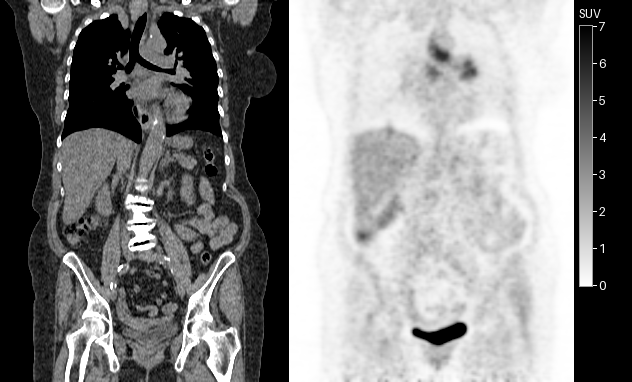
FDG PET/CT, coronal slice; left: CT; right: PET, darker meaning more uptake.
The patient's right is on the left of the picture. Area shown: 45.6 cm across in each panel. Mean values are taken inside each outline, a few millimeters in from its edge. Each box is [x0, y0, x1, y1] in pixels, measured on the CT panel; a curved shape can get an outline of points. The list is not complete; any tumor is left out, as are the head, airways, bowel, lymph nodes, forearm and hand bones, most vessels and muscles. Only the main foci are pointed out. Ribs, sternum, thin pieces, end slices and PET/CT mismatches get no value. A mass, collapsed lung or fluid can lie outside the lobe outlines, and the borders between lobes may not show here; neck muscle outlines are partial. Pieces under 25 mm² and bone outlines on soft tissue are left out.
The plane lies in the middle of the trunk.
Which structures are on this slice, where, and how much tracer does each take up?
Anatomy and uptake:
- Left adrenal: [159, 152, 174, 169]
- Bladder: [123, 322, 177, 344]; peak above the display maximum of SUV 7
- Left kidney: [180, 172, 194, 205]
- Right kidney: [95, 182, 111, 216]; mean SUV 2.8
- Liver: [60, 127, 130, 224]; mean SUV 2.3
- Lower lobe of the left lung: [167, 101, 221, 136]; mean SUV 0.2
- Lower lobe of the right lung: [62, 84, 141, 141]; mean SUV 0.6
- Middle lobe of the right lung: [78, 79, 113, 87]
- Upper lobe of the left lung: [157, 13, 217, 113]; mean SUV 0.6
- Upper lobe of the right lung: [69, 15, 129, 83]; mean SUV 0.6
- Pancreas: [176, 155, 196, 168]; mean SUV 1.6
- Stomach with its contents: [168, 135, 192, 147]; mean SUV 1.0
- Right lobe of the thyroid: [131, 7, 133, 12]
- Heart muscle: [168, 95, 188, 119]; mean SUV 1.5
- Left atrium: [132, 81, 156, 98]; mean SUV 1.6
- Aorta: [140, 103, 165, 173] and [147, 37, 166, 55]; mean SUV 1.7
- Left iliac artery: outline 157,253 162,253 169,258 169,265 174,270 175,276 170,271 167,263 160,263 156,257
- Right iliac artery: [117, 264, 128, 274] and [110, 277, 115, 287]
- Left iliac vein: [138, 251, 156, 261] and [176, 281, 183, 295]; mean SUV 1.5
- Right common iliac vein: [123, 247, 132, 259]; mean SUV 1.9
- Right iliac vein: [110, 288, 116, 299]
- IVC: [117, 144, 130, 173] and [121, 232, 127, 239]; mean SUV 2.5
- Portal or splenic vein: [173, 154, 183, 156]
- Pulmonary artery: [156, 56, 172, 66] and [117, 77, 122, 81]; mean SUV 2.4
- Left gluteus medius: [218, 264, 241, 323]; mean SUV 1.9
- Right gluteus medius: [56, 266, 72, 325]; mean SUV 1.1
- Left gluteus minimus: [210, 283, 222, 325]; mean SUV 1.0
- Right gluteus minimus: [67, 273, 84, 325]; mean SUV 1.0
- Left iliopsoas muscle: outline 161,219 183,245 183,250 188,258 190,281 194,281 199,273 207,270 216,258 214,269 209,278 193,293 187,291 170,265 170,258 161,241 159,229; mean SUV 1.1
- Right iliopsoas muscle: outline 115,219 117,219 119,225 119,261 115,276 109,285 108,299 104,299 91,281 88,280 82,264 85,264 99,281 101,280 104,249 109,230; mean SUV 1.0
- Left iliac bone, acetabulum and ischium: outline 224,251 232,253 233,261 217,277 210,292 207,310 211,316 211,321 195,328 199,342 190,348 183,363 183,368 180,372 177,372 175,370 175,358 179,355 182,347 182,335 184,334 184,322 189,308 189,298 210,278 218,258; mean SUV 1.4
- Right iliac bone, acetabulum and ischium: outline 69,251 72,251 80,260 87,280 108,305 111,345 118,363 118,368 115,372 109,370 107,356 96,340 103,332 99,322 95,319 86,319 83,315 88,304 83,286 74,270 63,261 64,255; mean SUV 1.4
- Left clavicle: [182, 0, 189, 5]
- Right clavicle: [92, 0, 99, 6]
- Left femur: [191, 318, 239, 381]; mean SUV 1.2
- Right femur: [65, 316, 103, 381]; mean SUV 1.1
- Left humerus: [224, 0, 238, 5]
- Right humerus: [41, 0, 64, 12]; mean SUV 1.0
- Right scapula: [71, 0, 77, 5]
- Vertebrae (parts of five levels): [137, 178, 146, 181] and [135, 185, 146, 192] and [126, 195, 153, 203] and [126, 204, 153, 222] and [128, 223, 155, 246] and [129, 243, 155, 250]; mean SUV 1.5
- Right ribs: [100, 13, 108, 18] and [84, 19, 91, 25] and [76, 28, 80, 35] and [70, 41, 73, 50] and [67, 56, 71, 65] and [65, 73, 69, 81] and [63, 90, 68, 98] and [60, 110, 66, 119] and [57, 135, 59, 145] and [57, 161, 59, 169] and [60, 187, 63, 194]
- Left ribs: [173, 11, 181, 16] and [192, 17, 199, 21] and [203, 26, 207, 31] and [208, 37, 213, 44] and [213, 52, 217, 59] and [217, 69, 221, 76] and [217, 86, 221, 96] and [217, 105, 222, 115] and [222, 129, 226, 141] and [225, 154, 228, 164] and [222, 182, 225, 190]
A focus of increased uptake lies in the chest, near the midline, next to the aorta and the pulmonary artery, at [140, 39, 159, 63]; SUV up to 5.8 here. Focal uptake in the chest, left of the midline, next to the upper lobe of the left lung, at [171, 60, 187, 78]: SUV up to 5.1 here. There is a focus of increased uptake in the chest, near the midline (SUV up to 4.2 here), at [138, 66, 151, 78].
There is increased uptake outside the named organs at [70, 234, 76, 239] (SUV up to 4.7 here).